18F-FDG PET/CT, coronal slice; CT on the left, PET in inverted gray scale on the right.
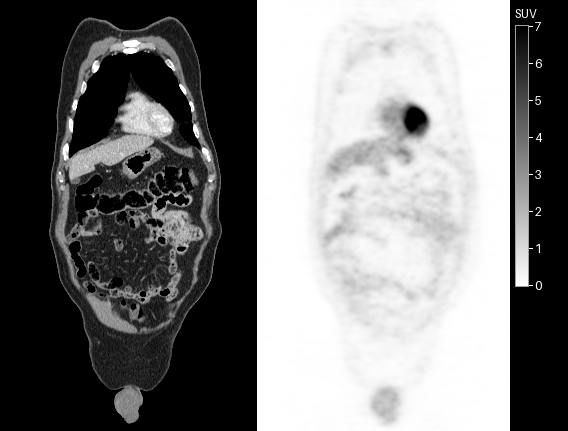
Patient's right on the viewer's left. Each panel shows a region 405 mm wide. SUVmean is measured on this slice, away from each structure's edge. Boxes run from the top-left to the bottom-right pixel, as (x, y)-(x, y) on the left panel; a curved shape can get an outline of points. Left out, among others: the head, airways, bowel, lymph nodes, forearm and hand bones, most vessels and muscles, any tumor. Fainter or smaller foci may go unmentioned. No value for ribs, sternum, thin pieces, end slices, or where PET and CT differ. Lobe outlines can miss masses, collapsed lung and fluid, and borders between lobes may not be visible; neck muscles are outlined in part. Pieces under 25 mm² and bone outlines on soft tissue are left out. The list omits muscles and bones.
The plane lies in the front part of the trunk.
The gallbladder is at (71, 177)-(79, 184). Liver (68, 134)-(153, 180): SUVmean 2.0. Right middle lobe (69, 93)-(122, 155): SUVmean 0.2. Left upper lobe, outline (138, 52) (147, 53) (161, 59) (170, 69) (176, 79) (179, 90) (183, 93) (189, 106) (189, 122) (198, 146) (187, 140) (180, 133) (179, 128) (182, 123) (176, 120) (169, 109) (135, 80) (127, 56), SUVmean 0.2. Right upper lobe (79, 54)-(128, 100): SUVmean 0.2. Stomach (121, 147)-(161, 178): SUVmean 1.4. Myocardium, (148, 103)-(173, 135), peak above SUV 7, the top of the scale. Left ventricle (154, 110)-(168, 129): above SUV 7, the top of the scale. The right ventricle is at (118, 91)-(161, 135), SUVmean 2.3.